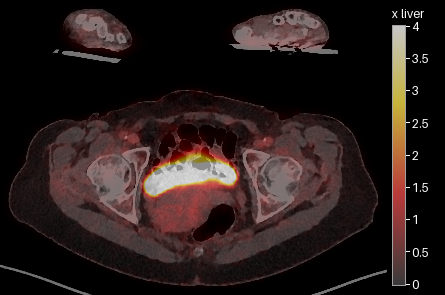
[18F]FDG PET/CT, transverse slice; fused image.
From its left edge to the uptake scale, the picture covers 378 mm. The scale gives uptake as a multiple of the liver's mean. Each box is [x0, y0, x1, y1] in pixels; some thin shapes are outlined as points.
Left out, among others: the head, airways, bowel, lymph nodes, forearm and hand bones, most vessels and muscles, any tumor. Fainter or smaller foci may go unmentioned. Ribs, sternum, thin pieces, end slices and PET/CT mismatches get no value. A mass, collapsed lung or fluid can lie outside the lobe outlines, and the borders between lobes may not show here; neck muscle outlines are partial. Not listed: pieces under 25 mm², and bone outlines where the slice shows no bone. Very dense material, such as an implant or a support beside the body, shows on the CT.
Pelvis.
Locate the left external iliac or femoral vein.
At [254, 139, 262, 147].
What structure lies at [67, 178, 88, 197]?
Right gluteus minimus.
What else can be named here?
Left pelvic bone around the acetabulum: outline 245,149 269,155 266,165 258,169 258,179 265,189 292,195 292,202 286,208 260,223 256,223 258,195 242,163 241,154; about 0.4 x liver
Left iliopsoas muscle: [274, 133, 296, 152]; about 0.3 x liver
Right gluteus medius: [53, 161, 69, 195]
Left femur: [262, 155, 304, 196]; about 0.2 x liver
Right iliopsoas muscle: [93, 133, 120, 149]; about 0.3 x liver
Right gluteus maximus: outline 60,198 168,245 176,252 176,258 173,261 158,260 90,231 61,209; about 0.2 x liver
Left gluteus medius: [315, 178, 331, 200]
Right femur: [82, 154, 129, 194]; about 0.2 x liver
Right pelvic bone around the acetabulum: [101, 147, 151, 223]; about 0.4 x liver
Left femoral artery: [263, 136, 271, 144]
Left gluteus maximus: outline 331,193 336,195 333,207 311,226 248,257 234,261 218,260 218,253 224,248 299,215; about 0.2 x liver
Right femoral artery: [120, 131, 126, 138]
Coccyx or lowest sacrum: [196, 247, 203, 254]
Left gluteus minimus: [303, 170, 319, 197]
Right femoral vein: [127, 133, 139, 143]
Further areas of uptake in the abdomen or pelvis: [143, 153, 236, 196]; peak above the display maximum of 4 x liver.